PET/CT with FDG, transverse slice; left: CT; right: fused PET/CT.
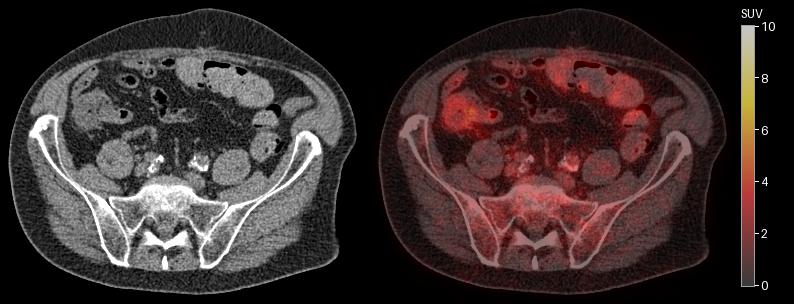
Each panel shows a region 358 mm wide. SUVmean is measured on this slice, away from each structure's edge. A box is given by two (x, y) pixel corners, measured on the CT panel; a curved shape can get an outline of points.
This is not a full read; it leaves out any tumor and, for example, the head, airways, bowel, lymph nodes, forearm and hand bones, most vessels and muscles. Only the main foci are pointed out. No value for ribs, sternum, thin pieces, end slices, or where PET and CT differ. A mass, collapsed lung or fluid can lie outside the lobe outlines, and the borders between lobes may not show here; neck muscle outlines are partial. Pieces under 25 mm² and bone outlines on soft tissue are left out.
The slice passes through the pelvis.
Anatomy and uptake:
Left iliac artery: (192, 155)-(209, 171)
Right iliac artery: (144, 152)-(161, 161)
Left iliac vein: (185, 173)-(206, 189)
Right iliac vein: (135, 162)-(146, 175)
Left deep back muscles: (172, 249)-(195, 271); SUVmean 0.9
Right deep back muscles: (132, 245)-(158, 269); SUVmean 0.8
Left gluteus maximus: (225, 227)-(298, 269); SUVmean 0.8
Right gluteus maximus: outline (48, 213) (94, 245) (100, 258) (90, 260) (70, 248) (50, 228); SUVmean 0.7
Left gluteus medius: outline (315, 159) (320, 164) (320, 172) (314, 194) (304, 208) (254, 240) (241, 241) (239, 236) (248, 219) (262, 205) (289, 190); SUVmean 0.9
Right gluteus medius: outline (31, 145) (37, 148) (61, 186) (89, 213) (94, 222) (94, 234) (90, 237) (71, 228) (45, 200) (31, 163); SUVmean 0.8
Left iliopsoas: (213, 144)-(292, 200); SUVmean 1.2
Right iliopsoas: (59, 139)-(132, 192); SUVmean 1.1
Left ilium: outline (302, 130) (308, 130) (318, 139) (320, 152) (291, 183) (264, 198) (247, 213) (229, 249) (214, 266) (201, 268) (199, 247) (207, 233) (230, 205) (257, 198) (278, 183) (289, 166) (296, 135); SUVmean 1.4
Right ilium: outline (47, 113) (58, 116) (58, 149) (64, 167) (79, 184) (106, 201) (126, 233) (129, 242) (127, 266) (110, 260) (102, 248) (90, 205) (48, 161) (38, 139) (31, 137) (36, 121); SUVmean 1.5
Sacrum: (108, 184)-(227, 240) and (144, 232)-(187, 249) and (162, 256)-(166, 264); SUVmean 2.1